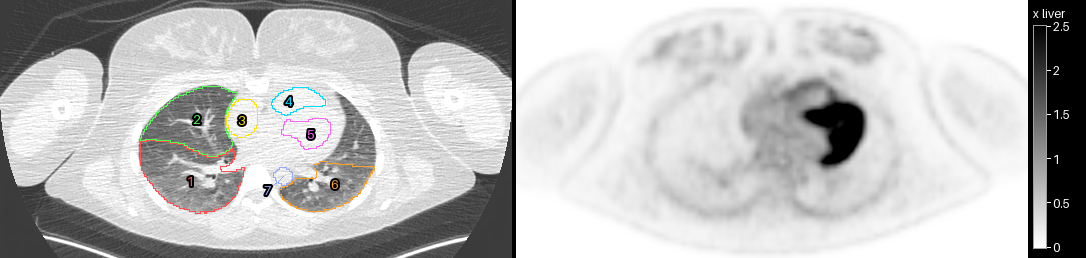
[18F]FDG PET/CT, axial slice (lung window); left: CT; right: PET, darker meaning more uptake.
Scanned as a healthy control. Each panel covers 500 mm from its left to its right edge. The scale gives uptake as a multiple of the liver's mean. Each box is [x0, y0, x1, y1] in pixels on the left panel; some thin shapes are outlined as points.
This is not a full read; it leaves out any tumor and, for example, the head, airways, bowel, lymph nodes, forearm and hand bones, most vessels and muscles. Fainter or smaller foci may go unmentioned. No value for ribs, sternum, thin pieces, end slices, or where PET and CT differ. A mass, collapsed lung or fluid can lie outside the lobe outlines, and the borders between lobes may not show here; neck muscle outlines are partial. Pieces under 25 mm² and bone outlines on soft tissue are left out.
Chest.
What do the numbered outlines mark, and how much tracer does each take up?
1: right lower lobe, mean uptake 0.4 times the liver's
2: right middle lobe, mean uptake 0.3 times the liver's
3: right atrium, mean uptake 0.8 times the liver's
4: right ventricle, mean uptake 1.1 times the liver's
5: left ventricle, mean uptake 1.7 times the liver's
6: left lower lobe, mean uptake 0.4 times the liver's
7: aorta, mean uptake 0.8 times the liver's
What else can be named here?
Left upper lobe: [322, 92, 375, 165]; mean uptake 0.4 times the liver's
Myocardium: outline 323,106 339,113 342,132 327,154 308,157 304,150 316,149 328,140 331,122 325,117 291,120 286,116 304,107; above 2.5 times the liver's mean, the top of the scale
Left atrium: [243, 136, 303, 163]; mean uptake 0.8 times the liver's
Left deep back muscles: [261, 207, 300, 229]; mean uptake 0.3 times the liver's
Right deep back muscles: [217, 207, 253, 229]; mean uptake 0.3 times the liver's
Left humerus: [444, 89, 464, 109]; mean uptake 0.2 times the liver's
Right humerus: [51, 99, 71, 119]; mean uptake 0.3 times the liver's
Left scapula: [382, 202, 388, 207]
Sternum: [246, 79, 268, 92]
Vertebra: [243, 166, 270, 191] and [243, 198, 271, 212]; mean uptake 0.6 times the liver's
Right ribs: [157, 90, 177, 108] and [132, 124, 140, 141] and [131, 153, 137, 174] and [147, 186, 165, 208] and [228, 189, 243, 209]
Left ribs: [329, 82, 353, 100] and [371, 121, 379, 138] and [377, 153, 384, 174] and [349, 187, 370, 208] and [271, 188, 310, 216]